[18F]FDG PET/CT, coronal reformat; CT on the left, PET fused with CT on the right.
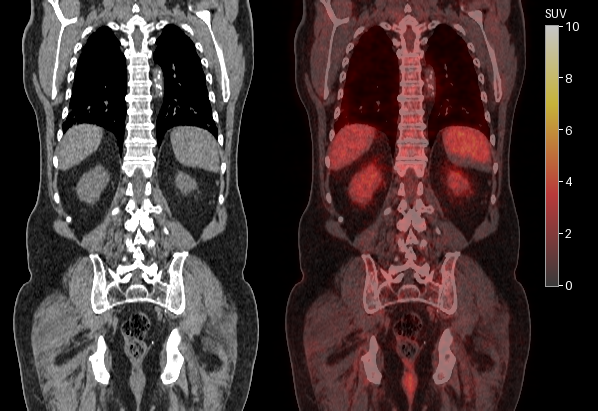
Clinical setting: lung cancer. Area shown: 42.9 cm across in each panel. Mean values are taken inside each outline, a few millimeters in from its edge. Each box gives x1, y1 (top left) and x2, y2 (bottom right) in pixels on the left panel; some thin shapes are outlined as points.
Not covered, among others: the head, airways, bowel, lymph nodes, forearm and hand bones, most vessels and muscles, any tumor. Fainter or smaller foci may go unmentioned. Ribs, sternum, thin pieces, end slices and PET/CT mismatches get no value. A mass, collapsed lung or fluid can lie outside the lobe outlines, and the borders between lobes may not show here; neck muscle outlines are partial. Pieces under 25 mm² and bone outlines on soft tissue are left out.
The plane lies in the back part of the trunk.
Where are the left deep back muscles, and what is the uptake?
At x1=147 y1=231 x2=171 y2=256 and x1=139 y1=0 x2=155 y2=20; SUVmean 1.1.
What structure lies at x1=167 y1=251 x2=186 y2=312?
Left ilium, SUVmean 1.6.
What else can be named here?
Left kidney: x1=175 y1=173 x2=196 y2=192; SUVmean 2.9
Left lower lobe: x1=153 y1=41 x2=216 y2=144; SUVmean 1.0
Vertebrae (parts of 17 levels): x1=132 y1=4 x2=138 y2=12 and x1=127 y1=15 x2=145 y2=25 and x1=140 y1=23 x2=154 y2=35 and x1=120 y1=24 x2=133 y2=33 and x1=141 y1=34 x2=147 y2=53 and x1=128 y1=36 x2=135 y2=53 and x1=128 y1=54 x2=147 y2=68 and x1=128 y1=69 x2=150 y2=83 and x1=126 y1=84 x2=150 y2=97 and x1=125 y1=98 x2=150 y2=112 and x1=127 y1=113 x2=152 y2=127 and x1=125 y1=128 x2=154 y2=142 and x1=124 y1=145 x2=154 y2=159 and x1=123 y1=161 x2=153 y2=175 and x1=125 y1=182 x2=131 y2=194 and x1=145 y1=182 x2=150 y2=194 and x1=125 y1=199 x2=131 y2=213 and x1=129 y1=199 x2=161 y2=230 and x1=112 y1=208 x2=117 y2=213 and x1=148 y1=218 x2=152 y2=230 and x1=124 y1=220 x2=128 y2=230 and outline 137,229 143,236 145,241 144,243 142,243 141,241 139,241 138,243 134,243 133,249 129,249 128,242 131,240 131,243 134,243 and x1=164 y1=229 x2=166 y2=232 and x1=148 y1=240 x2=150 y2=245 and x1=126 y1=240 x2=127 y2=245 and x1=151 y1=240 x2=153 y2=243 and x1=132 y1=246 x2=143 y2=258 and outline 136,259 138,259 144,266 153,265 152,273 148,275 147,272 138,265 132,267 128,271 120,273 120,266 133,265; SUVmean 2.4
Right kidney: x1=76 y1=165 x2=108 y2=202; SUVmean 3.2
Left hip bone: x1=161 y1=328 x2=182 y2=384; SUVmean 1.3
Right lower lobe: x1=62 y1=64 x2=125 y2=149; SUVmean 1.1
Left ribs: x1=156 y1=21 x2=167 y2=29 and x1=181 y1=24 x2=192 y2=35 and x1=149 y1=38 x2=154 y2=44 and x1=195 y1=43 x2=201 y2=52 and x1=148 y1=51 x2=150 y2=57 and x1=201 y1=58 x2=207 y2=67 and x1=206 y1=73 x2=211 y2=83 and x1=209 y1=92 x2=213 y2=102 and x1=212 y1=111 x2=217 y2=121 and x1=218 y1=135 x2=222 y2=144 and x1=221 y1=163 x2=225 y2=172 and x1=219 y1=195 x2=222 y2=202
Liver: x1=59 y1=124 x2=102 y2=170; SUVmean 3.0
Right ribs: x1=107 y1=23 x2=118 y2=29 and x1=82 y1=26 x2=91 y2=37 and x1=120 y1=38 x2=127 y2=46 and x1=74 y1=43 x2=80 y2=53 and x1=125 y1=54 x2=127 y2=57 and x1=71 y1=58 x2=75 y2=67 and x1=68 y1=71 x2=72 y2=82 and x1=66 y1=90 x2=70 y2=98 and x1=62 y1=107 x2=67 y2=117 and x1=57 y1=129 x2=61 y2=140 and x1=53 y1=156 x2=56 y2=166 and x1=55 y1=193 x2=58 y2=202 and x1=67 y1=216 x2=70 y2=220
Right hip bone: x1=89 y1=336 x2=108 y2=382; SUVmean 1.3
Right scapula: outline 48,0 58,0 58,7 65,19 75,19 74,22 67,23 64,26 59,38 54,81 55,97 53,98 53,73 61,24; SUVmean 1.2
Right ilium: x1=89 y1=253 x2=105 y2=312; SUVmean 1.6
Left psoas: x1=158 y1=193 x2=163 y2=200
Right upper lobe: x1=73 y1=28 x2=124 y2=85; SUVmean 1.0
Right gluteus medius: x1=66 y1=255 x2=92 y2=311; SUVmean 0.8
Aorta: x1=153 y1=68 x2=162 y2=95
Spleen: x1=170 y1=128 x2=218 y2=172; SUVmean 3.0
Right deep back muscles: x1=104 y1=225 x2=129 y2=265 and x1=114 y1=0 x2=131 y2=22; SUVmean 1.1
Left gluteus medius: x1=183 y1=257 x2=224 y2=327; SUVmean 0.8
Right gluteus maximus: x1=34 y1=293 x2=76 y2=410; SUVmean 0.9
Sacrum: x1=106 y1=270 x2=168 y2=309; SUVmean 1.6
Left scapula: outline 203,8 208,9 210,29 221,49 228,81 229,95 227,100 223,100 221,69 211,32 207,24 198,18 196,14 196,11; SUVmean 1.2
Left upper lobe: outline 169,24 170,26 176,26 191,41 194,48 183,40 157,40 162,35 165,26
Left gluteus maximus: x1=204 y1=323 x2=234 y2=410; SUVmean 0.8